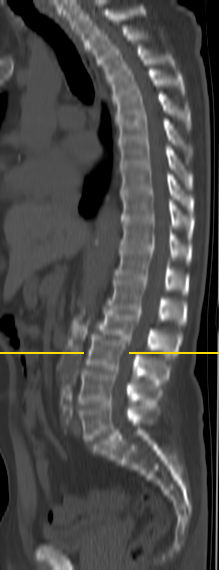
Sagittal CT along the spine; the yellow line, broken over the vertebra, marks the level of the next picture.
The line crosses the L3 vertebral body.
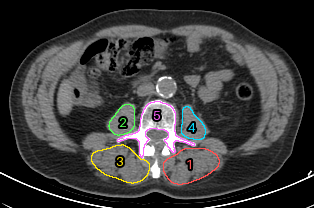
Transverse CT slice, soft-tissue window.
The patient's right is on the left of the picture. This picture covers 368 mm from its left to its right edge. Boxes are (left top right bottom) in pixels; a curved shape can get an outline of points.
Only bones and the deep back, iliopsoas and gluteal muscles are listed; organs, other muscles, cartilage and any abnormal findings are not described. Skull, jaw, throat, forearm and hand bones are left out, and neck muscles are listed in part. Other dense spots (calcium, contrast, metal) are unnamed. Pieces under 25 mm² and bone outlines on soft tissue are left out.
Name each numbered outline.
1: left deep back muscles
2: right psoas
3: right deep back muscles
4: left psoas
5: L3 vertebra
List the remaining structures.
Part of L2: (144 146 153 155) and (152 163 158 177) and (163 147 168 154)